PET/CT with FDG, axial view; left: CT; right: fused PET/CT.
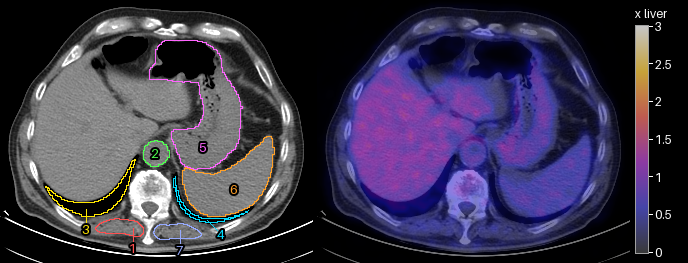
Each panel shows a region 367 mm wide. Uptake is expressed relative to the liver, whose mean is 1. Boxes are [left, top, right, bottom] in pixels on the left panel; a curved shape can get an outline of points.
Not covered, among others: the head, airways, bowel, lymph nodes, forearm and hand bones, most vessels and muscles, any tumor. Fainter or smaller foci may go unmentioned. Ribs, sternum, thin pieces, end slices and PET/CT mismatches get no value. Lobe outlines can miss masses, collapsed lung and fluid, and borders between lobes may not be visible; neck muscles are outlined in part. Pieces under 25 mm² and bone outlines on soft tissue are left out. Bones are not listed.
Lower chest and upper abdomen.
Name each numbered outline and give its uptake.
1: right paraspinal muscles, about 0.5 x liver
2: aorta, about 0.7 x liver
3: lower lobe of the right lung, about 0.6 x liver
4: lower lobe of the left lung
5: stomach with its contents, about 0.6 x liver
6: spleen, about 0.7 x liver
7: left paraspinal muscles, about 0.4 x liver
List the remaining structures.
Liver: [34, 50, 189, 200]; mean uptake on this slice 1.0 times the whole liver's mean
Portal or splenic vein: [125, 103, 131, 111]